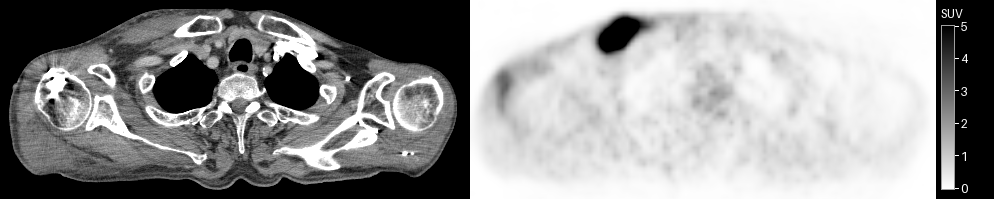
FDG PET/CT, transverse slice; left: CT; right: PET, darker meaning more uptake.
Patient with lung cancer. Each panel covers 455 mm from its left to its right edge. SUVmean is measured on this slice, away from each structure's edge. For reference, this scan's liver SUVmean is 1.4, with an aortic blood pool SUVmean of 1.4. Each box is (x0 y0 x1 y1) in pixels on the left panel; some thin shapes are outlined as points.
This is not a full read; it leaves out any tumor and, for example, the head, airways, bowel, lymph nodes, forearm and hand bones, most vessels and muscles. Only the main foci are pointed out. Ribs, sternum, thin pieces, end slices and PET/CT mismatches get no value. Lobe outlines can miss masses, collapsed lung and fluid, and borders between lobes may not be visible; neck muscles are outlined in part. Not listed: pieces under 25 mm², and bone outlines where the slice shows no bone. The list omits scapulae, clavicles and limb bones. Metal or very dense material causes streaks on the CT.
The slice passes through the thoracic inlet.
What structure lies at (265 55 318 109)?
Left upper lobe, SUVmean 0.2, well below the liver.
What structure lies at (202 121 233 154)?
Right deep back muscles, SUVmean 0.7.
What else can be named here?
Left ribs: (297 51 315 70) and (320 85 336 103) and (260 89 264 96) and (264 101 318 124)
Vertebrae (parts of two levels): (219 75 259 100) and (200 101 230 127) and (246 102 258 110) and (257 110 276 126) and (237 115 248 152); SUVmean 1.2
Right ribs: (169 51 187 64) and (139 73 155 92) and (145 106 207 124)
Left deep back muscles: (246 121 275 147); SUVmean 0.5
Right upper lobe: (152 55 216 112); SUVmean 0.3, well below the liver
There is a focus of increased uptake at the level of the chest, right of the midline (peak above SUV 5, the top of the scale), at (126 15 182 55). There is a focus of increased uptake at the level of the lower neck or upper chest, 20 cm right of the midline (peak SUV 3.1 in this picture), at (28 73 39 97).